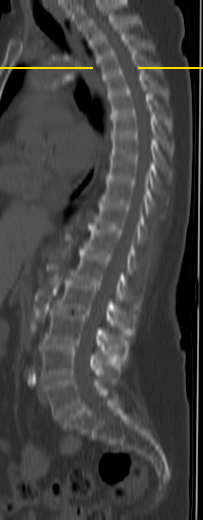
Sagittal CT along the spine; the yellow line, broken over the vertebra, marks the level of the next picture.
The line crosses the T4 vertebral body.
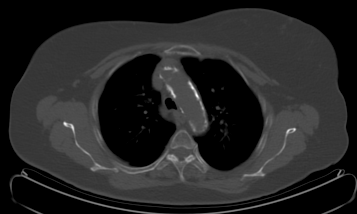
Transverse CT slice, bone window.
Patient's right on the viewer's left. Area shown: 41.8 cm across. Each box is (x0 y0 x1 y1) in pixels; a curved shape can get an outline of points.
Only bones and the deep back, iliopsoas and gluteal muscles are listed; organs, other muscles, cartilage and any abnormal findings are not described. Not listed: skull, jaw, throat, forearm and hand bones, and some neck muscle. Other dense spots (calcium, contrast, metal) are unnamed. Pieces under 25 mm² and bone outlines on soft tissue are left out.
[{"structure": "T4 vertebra", "location": "(171 130 194 148) and (167 156 192 180)"}, {"structure": "part of T5", "location": "(185 155 205 172) and (157 162 167 168)"}, {"structure": "left 2nd rib", "location": "(230 61 247 83)"}, {"structure": "left 3rd rib", "location": "(260 99 265 111)"}, {"structure": "left 4th rib", "location": "(265 117 271 127)"}, {"structure": "left 5th rib", "location": "(193 146 207 169) and (256 132 266 153)"}, {"structure": "right 2nd rib", "location": "(108 64 119 76)"}, {"structure": "right 3rd rib", "location": "(92 103 96 119)"}, {"structure": "right 4th rib", "location": "(94 129 103 148)"}, {"structure": "right 5th rib", "location": "outline 168,149 165,157 156,167 150,170 129,173 116,167 117,164 130,168 148,166 157,161"}, {"structure": "sternum", "location": "(164 45 200 56)"}, {"structure": "left scapula", "location": "outline 289,128 294,128 295,130 286,137 282,150 263,167 261,170 265,174 263,176 246,176 241,178 244,174 256,172 268,159 279,151 283,145 285,132"}, {"structure": "right scapula", "location": "outline 63,122 73,125 77,143 97,163 108,168 118,166 118,171 115,172 110,169 91,170 90,167 93,165 93,161 78,147 72,130 66,127"}, {"structure": "left deep back muscles", "location": "(184 166 203 179)"}, {"structure": "right deep back muscles", "location": "(154 165 176 178)"}]